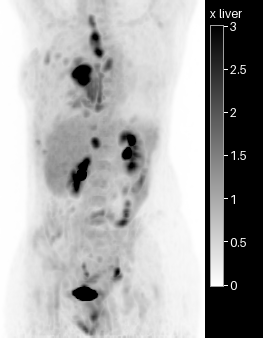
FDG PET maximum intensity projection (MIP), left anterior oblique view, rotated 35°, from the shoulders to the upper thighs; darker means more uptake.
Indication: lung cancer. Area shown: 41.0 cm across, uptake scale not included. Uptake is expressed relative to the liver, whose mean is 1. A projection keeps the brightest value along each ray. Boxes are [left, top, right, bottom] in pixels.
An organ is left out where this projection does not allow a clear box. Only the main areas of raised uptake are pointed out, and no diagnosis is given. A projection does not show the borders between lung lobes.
Visible uptake, head to foot:
- Liver: [40, 117, 128, 198]; around 1.1 on the scale as projected
- Spleen: [121, 122, 158, 155]; around 0.9 on the scale as projected
- Left kidney: [115, 129, 147, 188]; peak above the display maximum of 3 x liver
- Right kidney: [62, 152, 95, 200]; peak above the display maximum of 3 x liver
- Bladder: [69, 282, 105, 300]; peak above the display maximum of 3 x liver
Increased uptake in the chest, near the midline covers [87, 14, 104, 58] (peak above the display maximum of 3 x liver). Focal uptake in the region below the hip bones, near the midline, at [90, 312, 97, 320]: up to 2.4 x liver. There is a focus of increased uptake in the chest, left of the midline (up to 2.2 x liver), at [102, 57, 113, 73]. An area of increased uptake lies in the chest, right of the midline, covering [80, 62, 104, 103]; up to 2.1 x liver. There is a focus of increased uptake in the chest, near the midline (up to 2.0 x liver), at [94, 102, 105, 113]. Focal uptake in the chest, right of the midline, at [81, 99, 92, 108]: up to 1.6 x liver.
Further increased uptake at [112, 267, 120, 277] and [118, 219, 127, 225] (brightest of these: peak above the display maximum of 3 x liver) lies outside the named organs, though on this projection it may overlap them. There is also increased uptake at [90, 137, 100, 148] on this projection (peak above the display maximum of 3 x liver).